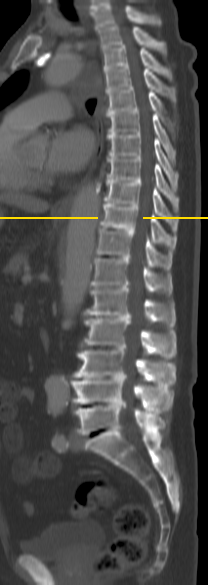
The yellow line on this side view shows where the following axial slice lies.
Level: T10.
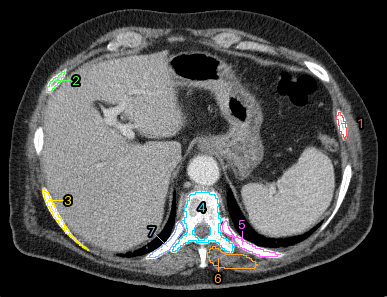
CT, axial slice, soft-tissue window.
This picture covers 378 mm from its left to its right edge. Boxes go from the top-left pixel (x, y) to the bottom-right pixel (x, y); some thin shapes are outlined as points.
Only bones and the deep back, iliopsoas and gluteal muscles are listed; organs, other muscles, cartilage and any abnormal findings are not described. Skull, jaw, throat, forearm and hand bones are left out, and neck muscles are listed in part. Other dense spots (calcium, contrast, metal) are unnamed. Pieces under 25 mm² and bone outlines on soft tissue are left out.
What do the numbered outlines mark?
1: left 8th rib
2: right 7th rib
3: right 9th rib
4: T10 vertebra
5: left 10th rib
6: left deep back muscles
7: right 10th rib
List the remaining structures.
Part of T9: (199, 248) to (206, 265)
Left 7th rib: (306, 63) to (328, 80)
Left 9th rib: (321, 166) to (349, 230)
Right 8th rib: (35, 129) to (41, 153)
Right deep back muscles: (150, 246) to (197, 271)